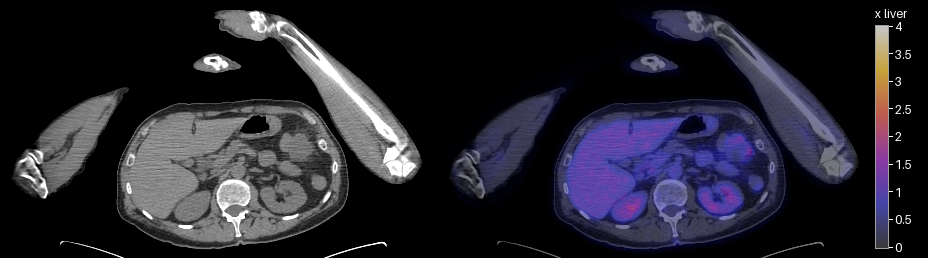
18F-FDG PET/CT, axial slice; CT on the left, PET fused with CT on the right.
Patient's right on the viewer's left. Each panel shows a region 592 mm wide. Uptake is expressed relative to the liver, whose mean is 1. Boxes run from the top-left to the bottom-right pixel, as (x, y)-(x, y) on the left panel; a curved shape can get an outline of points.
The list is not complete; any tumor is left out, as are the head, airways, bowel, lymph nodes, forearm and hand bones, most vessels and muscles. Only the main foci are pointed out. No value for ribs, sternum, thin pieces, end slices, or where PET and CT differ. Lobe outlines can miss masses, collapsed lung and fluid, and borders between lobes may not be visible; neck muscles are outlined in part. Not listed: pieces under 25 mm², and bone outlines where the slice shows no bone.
Abdominal level.
The left adrenal gland is at (250, 168)-(261, 172). Left kidney (259, 181)-(305, 213): mean uptake 1.1 times the liver's. The right kidney is at (175, 192)-(209, 221), mean uptake 1.3 times the liver's. Liver, (130, 117)-(246, 219), mean uptake on this slice 1.0 times the whole liver's mean. The pancreas is at outline (236, 139) (242, 139) (243, 141) (245, 141) (248, 144) (250, 149) (246, 149) (245, 150) (240, 149) (237, 150) (235, 148) (234, 149) (231, 148) (228, 152) (231, 155) (234, 153) (235, 154) (237, 152) (235, 154) (231, 155) (228, 158) (227, 158) (228, 156) (225, 154) (223, 156) (219, 156) (221, 153) (224, 153) (230, 143) (233, 141) (235, 141). Stomach (239, 115)-(281, 137): mean uptake 0.3 times the liver's. Aorta (230, 164)-(245, 178): mean uptake 0.9 times the liver's. The inferior vena cava is at (210, 169)-(220, 176). Portal and splenic vein at (214, 149)-(237, 165) and (243, 150)-(254, 158). Left deep back muscles (242, 216)-(285, 236): mean uptake 0.2 times the liver's. The right deep back muscles are at (186, 222)-(233, 239), mean uptake 0.2 times the liver's. Left psoas at (252, 190)-(258, 205). Right psoas at (211, 198)-(217, 213). Left humerus (386, 152)-(410, 175): mean uptake 0.1 times the liver's. Right humerus, (19, 157)-(46, 196), mean uptake 0.1 times the liver's. Vertebra (217, 180)-(250, 210) and outline (245, 211) (247, 212) (243, 214) (243, 218) (238, 224) (240, 235) (237, 236) (236, 228) (233, 223) (228, 221) (227, 217) (222, 214) (226, 213) (232, 217) (236, 217): mean uptake 0.5 times the liver's. The right ribs are at (127, 154)-(134, 165) and (127, 182)-(130, 192) and (142, 211)-(151, 219) and (180, 225)-(192, 227). Left ribs: (319, 140)-(326, 148) and (333, 161)-(336, 171) and (323, 192)-(330, 201) and (284, 214)-(297, 219).